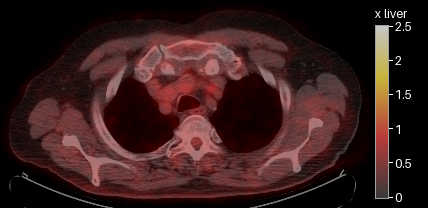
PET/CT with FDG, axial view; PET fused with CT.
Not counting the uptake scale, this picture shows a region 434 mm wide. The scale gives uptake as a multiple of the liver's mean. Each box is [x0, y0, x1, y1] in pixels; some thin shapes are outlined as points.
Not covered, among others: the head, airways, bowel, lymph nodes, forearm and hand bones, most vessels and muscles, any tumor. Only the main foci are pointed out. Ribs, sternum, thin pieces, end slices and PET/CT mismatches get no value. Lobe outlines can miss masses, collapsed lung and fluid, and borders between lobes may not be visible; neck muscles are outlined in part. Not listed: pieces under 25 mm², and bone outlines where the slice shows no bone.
Thoracic level.
[{"structure": "left upper lobe", "location": "[210, 76, 280, 150]", "uptake": "mean uptake 0.2 times the liver's"}, {"structure": "right upper lobe", "location": "[107, 82, 177, 151]", "uptake": "mean uptake 0.2 times the liver's"}, {"structure": "left deep back muscles", "location": "[201, 154, 226, 174]", "uptake": "mean uptake 0.4 times the liver's"}, {"structure": "right deep back muscles", "location": "[165, 154, 191, 175]", "uptake": "mean uptake 0.4 times the liver's"}, {"structure": "left clavicle", "location": "[204, 58, 219, 74]"}, {"structure": "right clavicle", "location": "[160, 62, 174, 73]"}, {"structure": "left scapula", "location": "outline 312,118 319,119 322,124 314,127 310,131 307,140 300,148 297,156 300,168 295,171 293,163 288,157 279,157 273,159 267,168 265,167 262,169 264,170 262,170 262,167 272,157 296,148 305,140 308,134 309,121"}, {"structure": "right scapula", "location": "outline 66,135 75,136 86,154 121,161 131,165 132,170 114,162 102,163 97,169 98,183 94,184 90,163 75,146 63,143"}, {"structure": "sternum", "location": "[164, 40, 213, 60]"}, {"structure": "vertebrae (parts of two levels)", "location": "[180, 115, 209, 134] and [168, 133, 222, 157]"}, {"structure": "right ribs", "location": "[137, 69, 151, 82] and [106, 70, 122, 99] and outline 95,114 99,114 104,128 129,154 152,153 177,132 180,139 165,153 153,159 134,159 120,154 105,141 97,127"}, {"structure": "left ribs", "location": "[228, 54, 242, 79] and [259, 68, 276, 86] and [279, 85, 289, 108] and [211, 130, 220, 141]"}]